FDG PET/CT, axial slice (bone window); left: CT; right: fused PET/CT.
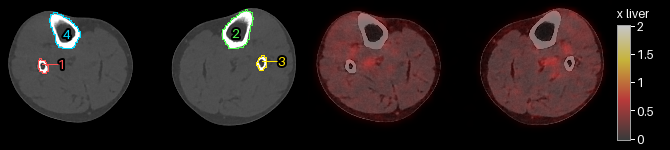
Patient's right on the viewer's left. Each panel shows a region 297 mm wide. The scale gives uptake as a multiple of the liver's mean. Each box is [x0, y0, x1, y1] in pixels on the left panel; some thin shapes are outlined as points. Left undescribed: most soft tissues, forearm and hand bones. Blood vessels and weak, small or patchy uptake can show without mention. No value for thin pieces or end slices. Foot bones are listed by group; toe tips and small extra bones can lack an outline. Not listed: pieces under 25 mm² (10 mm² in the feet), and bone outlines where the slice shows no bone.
Lower legs.
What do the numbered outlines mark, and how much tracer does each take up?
1: right fibula
2: left tibia, mean uptake 0.1 times the liver's
3: left fibula
4: right tibia, mean uptake 0.1 times the liver's